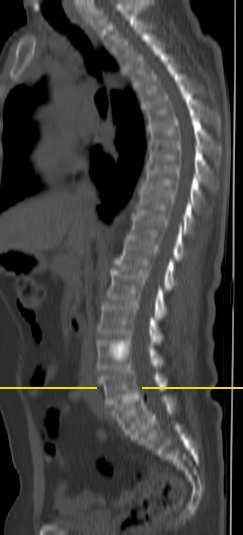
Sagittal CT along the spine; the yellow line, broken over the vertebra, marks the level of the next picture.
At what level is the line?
The slice is at L4.
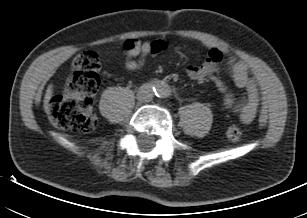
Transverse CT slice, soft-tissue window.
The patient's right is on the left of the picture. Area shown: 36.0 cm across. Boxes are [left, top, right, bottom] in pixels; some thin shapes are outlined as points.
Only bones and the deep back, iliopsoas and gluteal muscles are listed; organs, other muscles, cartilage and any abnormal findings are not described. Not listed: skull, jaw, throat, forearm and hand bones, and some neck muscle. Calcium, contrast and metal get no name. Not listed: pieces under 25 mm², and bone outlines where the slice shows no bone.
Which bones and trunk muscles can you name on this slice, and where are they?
The L4 vertebra is at [123, 105, 186, 160]. The part of L5 is at [165, 152, 168, 158]. Left ilium: outline 251,144 255,145 247,152 213,163 195,174 190,168 200,157. Left deep back muscles at [146, 162, 188, 187]. Right deep back muscles: [90, 144, 134, 179]. The left psoas is at [179, 104, 210, 135]. Right psoas: [100, 88, 134, 123].